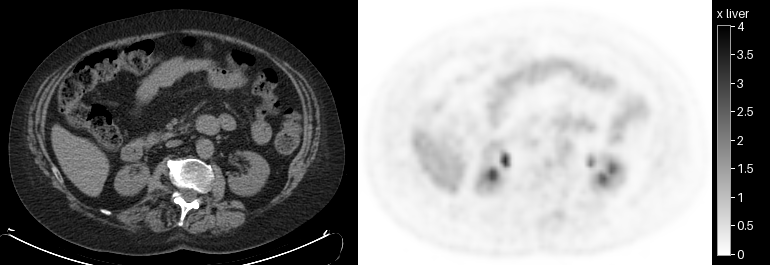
18F-FDG PET/CT, axial slice; CT on the left, PET in inverted gray scale on the right.
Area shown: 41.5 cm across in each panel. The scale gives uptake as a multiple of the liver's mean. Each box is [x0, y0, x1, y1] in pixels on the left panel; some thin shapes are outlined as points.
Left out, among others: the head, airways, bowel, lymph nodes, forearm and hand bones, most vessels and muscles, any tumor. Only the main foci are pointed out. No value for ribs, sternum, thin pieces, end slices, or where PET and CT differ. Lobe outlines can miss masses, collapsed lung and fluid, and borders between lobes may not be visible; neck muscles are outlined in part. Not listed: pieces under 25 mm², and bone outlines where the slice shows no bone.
Abdominal level.
| Structure | Location | Uptake |
|---|---|---|
| left kidney | [228, 151, 269, 195] | mean uptake 1.4 times the liver's |
| right kidney | [114, 166, 149, 195] | mean uptake 1.3 times the liver's |
| liver | [51, 124, 108, 196] | mean uptake on this slice 1.0 times the whole liver's mean |
| pancreas | [147, 133, 166, 142] | - |
| aorta | [196, 138, 213, 158] | mean uptake 0.8 times the liver's |
| inferior vena cava | [165, 139, 180, 146] | - |
| left deep back muscles | [187, 209, 240, 233] | mean uptake 0.4 times the liver's |
| right deep back muscles | [125, 202, 177, 230] | mean uptake 0.3 times the liver's |
| left psoas | [213, 168, 223, 199] | - |
| right psoas | [147, 162, 165, 191] | mean uptake 0.3 times the liver's |
| vertebrae (parts of two levels) | [175, 159, 212, 184] and [177, 183, 203, 192] and outline 176,198 180,198 186,203 196,202 198,205 196,208 190,208 185,213 181,224 179,224 179,222 182,209 181,206 174,201 | - |
| right rib | [101, 210, 109, 214] | - |
On PET there is increased uptake at [242, 175, 248, 182] and [251, 164, 257, 173], in or next to the left kidney (brightest of these: peak uptake 2.5 times the liver's mean). On PET there is increased uptake at [129, 169, 138, 180] and [143, 154, 150, 166], in or next to the right kidney (brightest of these: peak uptake 3.4 times the liver's mean).